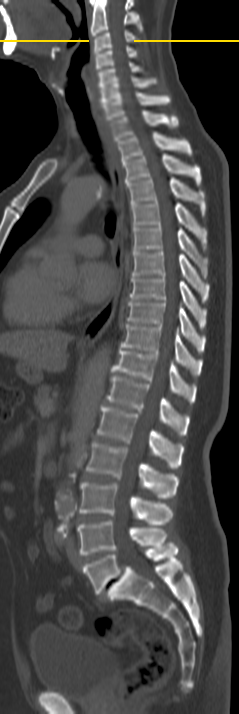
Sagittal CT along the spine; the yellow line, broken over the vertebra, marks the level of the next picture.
The slice is at C3.
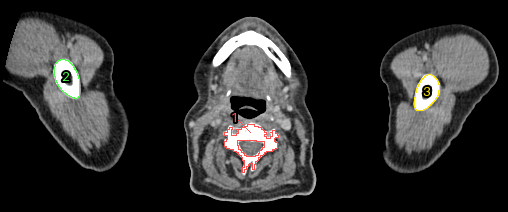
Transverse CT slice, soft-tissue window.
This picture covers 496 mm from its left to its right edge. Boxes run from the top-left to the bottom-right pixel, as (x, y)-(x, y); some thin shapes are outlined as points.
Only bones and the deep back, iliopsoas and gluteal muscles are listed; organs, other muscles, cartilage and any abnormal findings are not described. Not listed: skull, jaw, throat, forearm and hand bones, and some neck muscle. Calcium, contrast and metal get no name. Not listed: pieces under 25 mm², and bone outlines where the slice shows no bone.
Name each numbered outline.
1: C3
2: right humerus
3: left humerus